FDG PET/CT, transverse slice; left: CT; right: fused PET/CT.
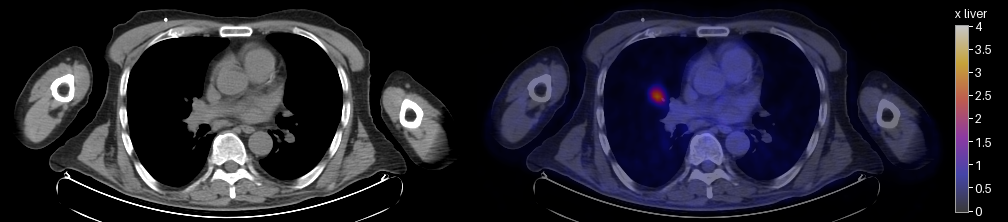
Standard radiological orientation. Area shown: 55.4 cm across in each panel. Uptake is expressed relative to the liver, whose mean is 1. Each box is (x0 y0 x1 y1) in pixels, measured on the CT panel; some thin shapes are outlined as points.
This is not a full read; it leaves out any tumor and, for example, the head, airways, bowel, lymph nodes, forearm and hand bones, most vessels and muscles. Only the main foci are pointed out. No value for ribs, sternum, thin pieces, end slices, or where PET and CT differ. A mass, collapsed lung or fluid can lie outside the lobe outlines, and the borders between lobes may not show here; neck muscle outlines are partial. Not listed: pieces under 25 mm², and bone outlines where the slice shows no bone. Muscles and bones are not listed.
Thoracic level.
Anatomy and uptake:
- Lower lobe of the left lung: (260 138 324 179); about 0.3 x liver
- Lower lobe of the right lung: (133 128 213 186); about 0.3 x liver
- Middle lobe of the right lung: (138 99 189 139)
- Upper lobe of the left lung: (269 34 341 150); about 0.2 x liver
- Upper lobe of the right lung: (127 37 227 143); about 0.2 x liver
- Left atrium: (234 98 267 119)
- Aorta: (216 69 247 95) and (248 131 272 156); about 0.7 x liver
- Pulmonary trunk: (241 48 273 81); about 0.6 x liver
- Pulmonary artery: (194 110 216 124)
Focal uptake in the right lung field, in or next to the upper lobe of the right lung, at (173 88 187 103): up to 2.9 x liver.